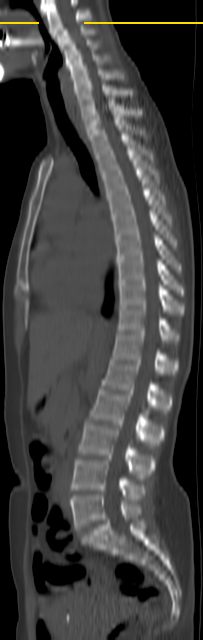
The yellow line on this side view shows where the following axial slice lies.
The line runs through the body of C2.
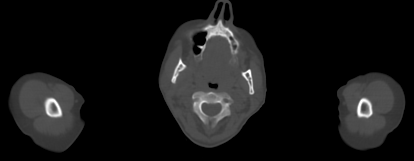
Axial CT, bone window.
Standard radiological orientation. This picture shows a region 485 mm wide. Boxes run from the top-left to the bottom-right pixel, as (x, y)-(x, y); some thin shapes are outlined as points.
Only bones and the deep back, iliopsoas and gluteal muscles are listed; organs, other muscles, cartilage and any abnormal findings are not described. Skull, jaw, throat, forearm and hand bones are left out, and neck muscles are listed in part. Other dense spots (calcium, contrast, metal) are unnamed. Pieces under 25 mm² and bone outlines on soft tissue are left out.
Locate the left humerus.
At (357, 97)-(372, 117).
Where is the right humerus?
At (44, 96)-(61, 117).
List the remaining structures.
C2 vertebra: (192, 92)-(232, 126)